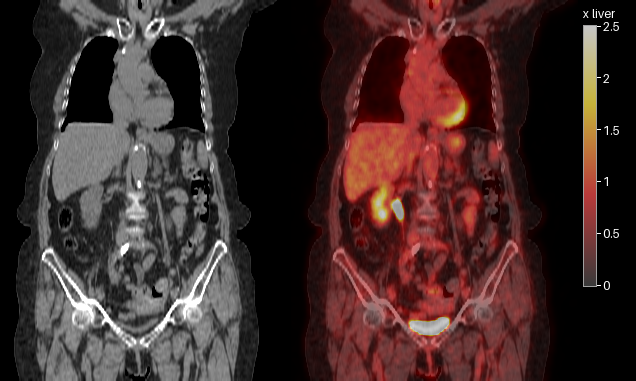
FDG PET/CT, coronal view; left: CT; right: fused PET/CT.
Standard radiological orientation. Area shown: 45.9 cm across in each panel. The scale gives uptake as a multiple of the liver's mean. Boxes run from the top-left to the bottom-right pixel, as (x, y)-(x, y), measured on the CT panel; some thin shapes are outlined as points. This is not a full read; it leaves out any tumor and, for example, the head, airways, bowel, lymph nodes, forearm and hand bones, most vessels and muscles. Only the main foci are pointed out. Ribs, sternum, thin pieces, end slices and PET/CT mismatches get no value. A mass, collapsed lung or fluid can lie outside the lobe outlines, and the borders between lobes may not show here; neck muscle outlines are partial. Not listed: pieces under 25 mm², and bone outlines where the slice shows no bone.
The plane lies in the middle of the trunk.
Structures:
- Left adrenal: (153, 159)-(161, 177)
- Right adrenal: (112, 166)-(119, 177)
- Bladder: (119, 319)-(157, 333); peak above the display maximum of 2.5 x liver
- Right kidney: (79, 184)-(102, 227); about 1.8 x liver
- Liver: (52, 122)-(118, 202) and (122, 134)-(129, 152); mean uptake on this slice 1.1 times the whole liver's mean
- Lower lobe of the left lung: (169, 109)-(204, 130); about 0.2 x liver
- Lower lobe of the right lung: (61, 106)-(111, 130); about 0.5 x liver
- Middle lobe of the right lung: (67, 75)-(110, 115); about 0.3 x liver
- Upper lobe of the left lung: (152, 37)-(200, 111); about 0.2 x liver
- Upper lobe of the right lung: (75, 37)-(116, 77); about 0.3 x liver
- Pancreas: (164, 175)-(175, 180)
- Spleen: (197, 141)-(208, 168); about 0.6 x liver
- Stomach with its contents: (149, 131)-(174, 155); about 1.1 x liver
- Left lobe of the thyroid: (138, 9)-(151, 24)
- Right lobe of the thyroid: (129, 9)-(137, 21)
- Heart muscle: outline (159, 94) (163, 94) (164, 97) (169, 97) (172, 100) (172, 118) (162, 127) (144, 127) (141, 119) (144, 122) (161, 122) (165, 118) (167, 106) (161, 99) (157, 99); up to 2.3 x liver
- Left atrium: (138, 100)-(151, 118)
- Right atrium: (107, 81)-(133, 121); about 0.8 x liver
- Left ventricle: (143, 100)-(166, 121); about 1.0 x liver
- Aorta: (117, 50)-(144, 96) and (130, 144)-(146, 186); about 0.9 x liver
- Left common iliac artery: (140, 237)-(154, 249)
- Left external iliac artery: (175, 287)-(178, 293)
- Right iliac artery: (111, 244)-(129, 261)
- Right external iliac artery: (96, 290)-(99, 293)
- Left common iliac vein: (133, 240)-(143, 249)
- Left external iliac or femoral vein: (171, 290)-(176, 299)
- Right common iliac vein: (116, 234)-(125, 246)
- Right iliac vein: (97, 290)-(103, 302)
- IVC: (112, 116)-(128, 165) and (117, 219)-(125, 233); about 0.8 x liver
- Pulmonary artery: (138, 66)-(153, 80); about 0.8 x liver
- Left gluteus medius: (220, 256)-(235, 308); about 0.4 x liver
- Right gluteus medius: (35, 272)-(52, 324); about 0.4 x liver
- Left gluteus minimus: (208, 269)-(222, 311); about 0.5 x liver
- Right gluteus minimus: (50, 269)-(62, 318); about 0.4 x liver
- Left iliopsoas muscle: outline (209, 250) (211, 250) (211, 255) (208, 259) (208, 264) (205, 265) (203, 271) (200, 272) (192, 284) (187, 296) (182, 296) (183, 281) (186, 281) (195, 271) (197, 265) (204, 261) and (194, 319)-(211, 349); about 0.4 x liver
- Right iliopsoas muscle: outline (62, 262) (70, 272) (74, 272) (86, 284) (89, 284) (93, 290) (93, 299) (86, 299) (82, 290) (61, 268) and (66, 331)-(79, 352); about 0.5 x liver
- Left pelvic bone: outline (217, 240) (221, 240) (221, 243) (226, 247) (226, 252) (214, 265) (205, 284) (200, 302) (190, 302) (186, 309) (186, 318) (183, 321) (167, 321) (148, 346) (141, 346) (141, 337) (150, 336) (154, 328) (164, 321) (176, 300) (186, 300) (190, 296) (195, 281) (198, 280) (209, 264); about 0.5 x liver
- Right iliac bone, acetabulum and superior pubic ramus: outline (45, 250) (52, 250) (59, 268) (68, 275) (71, 281) (74, 281) (83, 297) (86, 297) (87, 300) (96, 300) (115, 327) (120, 328) (127, 337) (133, 337) (135, 340) (134, 346) (128, 346) (110, 324) (92, 324) (84, 311) (72, 305) (58, 275) (53, 271) (50, 264) (43, 261) (42, 253); about 0.5 x liver
- Left clavicle: (146, 19)-(163, 40); about 0.3 x liver
- Right clavicle: (117, 19)-(132, 40); about 0.5 x liver
- Left femur: (187, 306)-(201, 321)
- Right femur: (72, 309)-(90, 327); about 0.2 x liver
- Vertebrae (parts of two levels): (127, 194)-(142, 211) and (130, 215)-(142, 218)
- Right ribs: (103, 31)-(112, 36) and (71, 66)-(74, 74) and (67, 78)-(70, 83) and (64, 91)-(67, 96) and (62, 100)-(66, 108) and (59, 119)-(63, 127) and (54, 141)-(58, 149)
- Left ribs: (165, 31)-(176, 36) and (186, 37)-(192, 46) and (199, 66)-(203, 71) and (201, 91)-(204, 96) and (201, 103)-(204, 111) and (203, 119)-(206, 130) and (206, 141)-(210, 149) and (210, 162)-(213, 171)
On PET there is increased uptake at (84, 194)-(94, 218) and (100, 200)-(112, 218), in or next to the right kidney (highest among them: peak above the display maximum of 2.5 x liver).